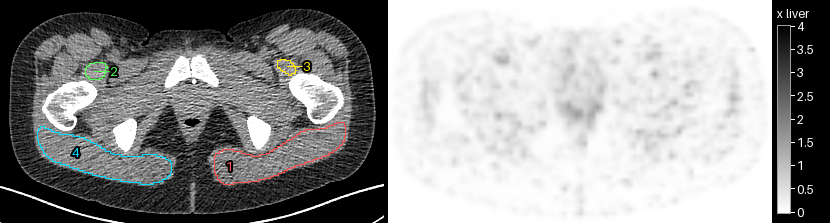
18F-FDG PET/CT, axial slice; left: CT; right: PET, darker meaning more uptake.
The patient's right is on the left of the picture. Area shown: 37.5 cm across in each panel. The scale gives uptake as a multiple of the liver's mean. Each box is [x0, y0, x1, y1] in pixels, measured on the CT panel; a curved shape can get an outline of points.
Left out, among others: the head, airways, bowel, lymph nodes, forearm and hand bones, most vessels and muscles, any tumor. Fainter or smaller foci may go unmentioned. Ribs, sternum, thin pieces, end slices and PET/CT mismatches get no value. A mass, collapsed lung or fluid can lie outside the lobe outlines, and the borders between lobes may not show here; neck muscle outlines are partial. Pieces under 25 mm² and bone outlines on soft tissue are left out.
The slice passes through the pelvis.
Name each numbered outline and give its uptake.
1: left gluteus maximus, about 0.2 x liver
2: right iliopsoas muscle, about 0.3 x liver
3: left iliopsoas muscle
4: right gluteus maximus, about 0.2 x liver
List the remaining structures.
Left ischium: [246, 116, 270, 148]; about 0.5 x liver
Left pubis: [191, 54, 218, 87]; about 0.5 x liver
Right ischium: [114, 119, 136, 152]; about 0.5 x liver
Right pubis: [165, 56, 190, 88]; about 0.8 x liver
Left femur: [289, 73, 342, 123]; about 0.3 x liver
Right femur: [42, 80, 96, 130]; about 0.2 x liver